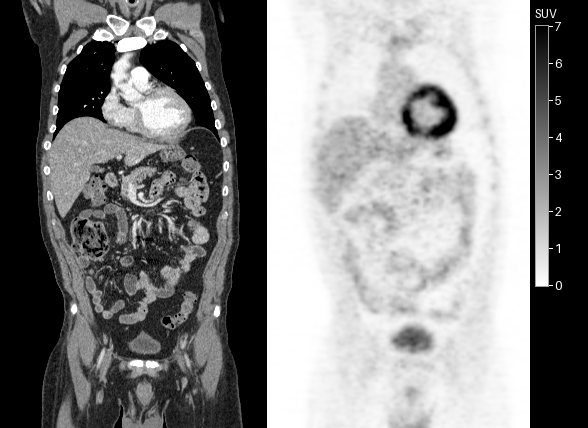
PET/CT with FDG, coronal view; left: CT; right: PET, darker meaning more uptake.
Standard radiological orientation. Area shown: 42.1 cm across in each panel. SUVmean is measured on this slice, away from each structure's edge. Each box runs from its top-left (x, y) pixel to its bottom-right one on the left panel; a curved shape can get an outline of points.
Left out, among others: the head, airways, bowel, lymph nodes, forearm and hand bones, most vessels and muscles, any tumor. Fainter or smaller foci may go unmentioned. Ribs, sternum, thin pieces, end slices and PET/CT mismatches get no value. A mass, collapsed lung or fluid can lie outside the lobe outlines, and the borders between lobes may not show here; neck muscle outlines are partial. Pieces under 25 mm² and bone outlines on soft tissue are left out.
The plane lies in the middle of the trunk.
Outlined structures:
Urinary bladder: (129, 332) to (159, 353); peak SUV 5.2 in this picture
Gallbladder: (90, 165) to (100, 171)
Liver: (49, 116) to (164, 216); SUVmean 2.1
Right lower lobe: (54, 129) to (58, 135)
Right middle lobe: (57, 86) to (108, 128); SUVmean 0.5
Left upper lobe: (140, 41) to (216, 133); SUVmean 0.4
Right upper lobe: (59, 41) to (113, 89); SUVmean 0.4
Pancreas: (120, 166) to (155, 197); SUVmean 1.3
Stomach: (159, 144) to (185, 160); SUVmean 2.0
Right thyroid lobe: (126, 7) to (128, 11)
Myocardium: outline (153, 86) (169, 86) (175, 89) (189, 106) (190, 120) (185, 130) (174, 137) (158, 138) (150, 136) (141, 131) (137, 124) (137, 108) (135, 107) (137, 104) (143, 106) (147, 122) (156, 131) (174, 131) (184, 120) (184, 109) (181, 103) (170, 93) (161, 91) (150, 100) (144, 100) (145, 91); SUVmean 6.3
Right atrium: (100, 88) to (126, 126); SUVmean 1.6
Left ventricle: (139, 92) to (183, 131); SUVmean 3.4
Right ventricle: (124, 106) to (139, 130); SUVmean 2.5
Aorta: (111, 54) to (139, 101); SUVmean 1.6
Left external iliac or femoral artery: (184, 354) to (189, 366)
Right external iliac or femoral artery: (97, 348) to (105, 368)
Left femoral vein: (178, 356) to (185, 370)
Right femoral vein: (102, 352) to (110, 371)
Portal and splenic vein: (129, 183) to (134, 190) and (116, 155) to (122, 158)
Main pulmonary artery: (129, 66) to (149, 91); SUVmean 1.8
Left iliopsoas: (195, 317) to (213, 364); SUVmean 0.7
Right iliopsoas: (77, 320) to (95, 363); SUVmean 0.8
Left pubic bone near the pubic tubercle: (146, 360) to (158, 368)
Left ilium: (214, 306) to (219, 316)
Right pubic bone near the pubic tubercle: (129, 360) to (142, 366)
Right ilium: (71, 303) to (75, 313)
Left clavicle: (137, 16) to (155, 35); SUVmean 1.6
Right clavicle: (106, 15) to (127, 35); SUVmean 1.3
Right ribs: (95, 29) to (109, 40) and (77, 45) to (82, 53) and (60, 65) to (65, 72) and (55, 84) to (58, 91) and (53, 105) to (58, 113) and (50, 125) to (55, 131) and (45, 141) to (49, 148) and (43, 166) to (48, 173) and (47, 191) to (51, 199)
Left ribs: (153, 31) to (166, 38) and (181, 43) to (185, 50) and (196, 62) to (200, 68) and (205, 82) to (210, 88) and (211, 101) to (215, 109) and (214, 119) to (220, 128) and (221, 137) to (225, 145) and (224, 161) to (227, 170) and (223, 186) to (227, 194)
On PET there is increased uptake at (128, 339) to (130, 341) and (132, 329) to (159, 346), in or next to the urinary bladder (highest among them: peak SUV 5.2 in this picture).